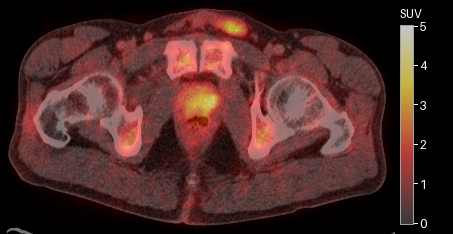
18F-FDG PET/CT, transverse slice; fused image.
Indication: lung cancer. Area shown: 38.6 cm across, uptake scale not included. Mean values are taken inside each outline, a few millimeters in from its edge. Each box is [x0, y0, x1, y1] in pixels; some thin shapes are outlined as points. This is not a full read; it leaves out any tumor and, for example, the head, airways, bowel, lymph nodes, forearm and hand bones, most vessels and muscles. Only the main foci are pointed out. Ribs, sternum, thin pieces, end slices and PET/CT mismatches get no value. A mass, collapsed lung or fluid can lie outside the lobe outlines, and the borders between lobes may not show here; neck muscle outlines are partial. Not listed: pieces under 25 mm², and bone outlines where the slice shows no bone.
The slice passes through the pelvis.
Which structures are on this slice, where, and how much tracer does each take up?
Left femoral artery: [274, 45, 284, 53]. Right femoral artery: [117, 40, 125, 48]. Left femoral vein at [265, 45, 273, 55]. Left gluteus maximus, [208, 149, 371, 212], SUVmean 0.6. Right gluteus maximus [26, 145, 173, 207]: SUVmean 0.5. Left iliopsoas [283, 51, 327, 90]: SUVmean 0.9. Right iliopsoas [75, 48, 111, 68]: SUVmean 0.7. Left hip bone around the acetabulum, [248, 83, 293, 158], SUVmean 1.6. The left pubic bone is at [200, 40, 234, 79], SUVmean 1.8. Right ischium, [101, 106, 142, 156], SUVmean 1.5. Right pubic bone [165, 40, 196, 79]: SUVmean 2.0. The coccyx or lowest sacrum is at [189, 174, 194, 184]. Left femur [267, 75, 353, 154]: SUVmean 0.6. Right femur [33, 71, 122, 146]: SUVmean 0.5.